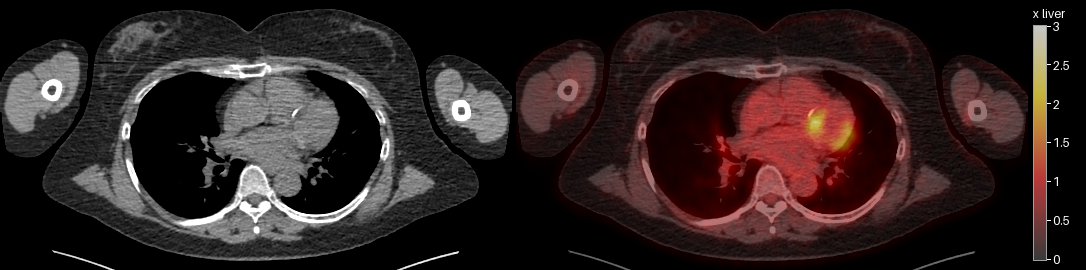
FDG PET/CT, axial slice; CT on the left, PET fused with CT on the right.
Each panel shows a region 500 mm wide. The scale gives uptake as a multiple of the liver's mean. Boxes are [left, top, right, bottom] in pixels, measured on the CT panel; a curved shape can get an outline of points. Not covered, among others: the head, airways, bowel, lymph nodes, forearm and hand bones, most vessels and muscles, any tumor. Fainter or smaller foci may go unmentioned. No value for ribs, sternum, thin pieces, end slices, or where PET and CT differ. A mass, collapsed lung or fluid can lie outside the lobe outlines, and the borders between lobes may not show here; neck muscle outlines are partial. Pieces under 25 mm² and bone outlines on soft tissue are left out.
Thoracic level.
Anatomy and uptake:
- Left lower lobe: [284, 163, 364, 214]; mean uptake 0.4 times the liver's
- Right lower lobe: [138, 160, 243, 217]; mean uptake 0.3 times the liver's
- Right middle lobe: [130, 81, 217, 173]; mean uptake 0.2 times the liver's
- Left upper lobe: [307, 72, 380, 183]; mean uptake 0.3 times the liver's
- Right upper lobe: [167, 74, 232, 108]; mean uptake 0.2 times the liver's
- Myocardium: [292, 98, 340, 148]; mean uptake 1.6 times the liver's
- Left atrium: [238, 130, 290, 163]; mean uptake 0.9 times the liver's
- Aorta: [230, 94, 266, 126] and [275, 170, 301, 197]; mean uptake 0.9 times the liver's
- Junction of the right ventricular outflow tract and the main pulmonary artery: [264, 78, 305, 112]; mean uptake 0.8 times the liver's
- Left deep back muscles: [261, 212, 297, 232]; mean uptake 0.4 times the liver's
- Right deep back muscles: [215, 213, 251, 234]; mean uptake 0.4 times the liver's
- Left humerus: [452, 100, 470, 120]; mean uptake 0.3 times the liver's
- Right humerus: [41, 79, 61, 100]; mean uptake 0.3 times the liver's
- Sternum: [236, 63, 266, 77]
- Vertebrae (parts of two levels): [238, 165, 270, 195] and [261, 201, 268, 205] and [241, 202, 248, 206] and [240, 204, 270, 221]; mean uptake 0.7 times the liver's
- Right ribs: [135, 81, 157, 101] and [123, 124, 130, 138] and [127, 161, 139, 191] and outline 237,193 240,195 239,202 221,218 193,225 178,223 215,215 229,206 235,200
- Left ribs: [349, 82, 367, 95] and [375, 112, 384, 123] and [380, 139, 388, 160] and outline 365,189 364,197 351,211 331,221 298,220 273,204 268,197 272,191 282,204 292,210 307,215 325,215 347,206